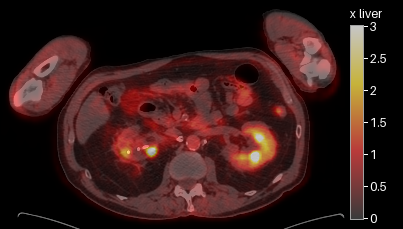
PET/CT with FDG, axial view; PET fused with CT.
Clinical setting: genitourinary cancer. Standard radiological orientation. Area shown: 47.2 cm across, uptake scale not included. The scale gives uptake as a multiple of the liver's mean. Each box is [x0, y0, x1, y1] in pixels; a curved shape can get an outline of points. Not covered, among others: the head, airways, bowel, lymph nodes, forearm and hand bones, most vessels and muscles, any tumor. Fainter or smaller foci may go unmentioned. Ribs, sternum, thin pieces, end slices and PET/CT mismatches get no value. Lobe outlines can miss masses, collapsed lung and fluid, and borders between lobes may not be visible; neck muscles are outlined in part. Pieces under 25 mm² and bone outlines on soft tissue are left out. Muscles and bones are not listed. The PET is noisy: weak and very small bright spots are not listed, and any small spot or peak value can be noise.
Abdominal level.
[{"structure": "left kidney", "location": "[222, 122, 275, 169]", "uptake": "about 1.8 x liver"}, {"structure": "right kidney", "location": "[117, 125, 144, 160]", "uptake": "about 1.0 x liver"}, {"structure": "liver", "location": "[75, 93, 108, 143]"}, {"structure": "pancreas", "location": "[164, 115, 176, 126]"}, {"structure": "aorta", "location": "[185, 135, 199, 149]", "uptake": "about 1.0 x liver"}, {"structure": "IVC", "location": "[166, 128, 179, 136]"}]
On PET there is increased uptake at [249, 151, 260, 163] and [254, 132, 267, 149], in or next to the left kidney (highest among them: peak above the display maximum of 3 x liver).
There is also increased uptake at [146, 147, 156, 156] (peak above the display maximum of 3 x liver).